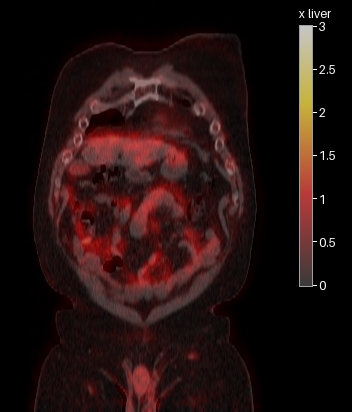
FDG PET/CT, coronal reformat; fused image.
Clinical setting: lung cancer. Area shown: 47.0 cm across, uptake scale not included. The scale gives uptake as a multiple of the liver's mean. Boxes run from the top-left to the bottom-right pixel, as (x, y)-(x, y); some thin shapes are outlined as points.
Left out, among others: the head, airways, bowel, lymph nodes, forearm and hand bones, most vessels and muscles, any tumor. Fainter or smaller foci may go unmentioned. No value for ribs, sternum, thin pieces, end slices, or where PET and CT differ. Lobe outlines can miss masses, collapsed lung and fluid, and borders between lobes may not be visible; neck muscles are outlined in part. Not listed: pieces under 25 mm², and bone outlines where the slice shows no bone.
The plane lies in the front part of the trunk.
Gallbladder (70, 159)-(89, 174): mean uptake 0.7 times the liver's. Liver, (81, 137)-(176, 168) and (69, 162)-(72, 168), mean uptake on this slice 0.7 times the whole liver's mean. The right middle lobe is at (87, 109)-(123, 130). The stomach is at (160, 150)-(187, 180) and (124, 169)-(152, 183), mean uptake 0.4 times the liver's. Right ventricle: (173, 131)-(177, 133). Sternum at (132, 78)-(158, 105). Right ribs: (79, 119)-(87, 127) and (74, 134)-(81, 146) and (63, 153)-(70, 161). Left ribs at (200, 106)-(204, 111) and (210, 122)-(219, 133) and (215, 140)-(223, 149) and (227, 162)-(234, 171).